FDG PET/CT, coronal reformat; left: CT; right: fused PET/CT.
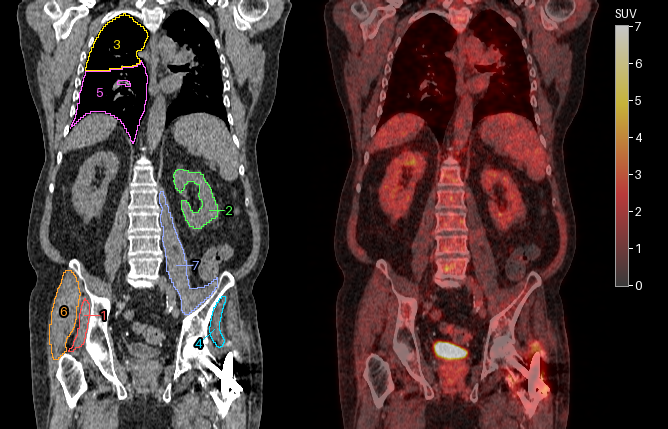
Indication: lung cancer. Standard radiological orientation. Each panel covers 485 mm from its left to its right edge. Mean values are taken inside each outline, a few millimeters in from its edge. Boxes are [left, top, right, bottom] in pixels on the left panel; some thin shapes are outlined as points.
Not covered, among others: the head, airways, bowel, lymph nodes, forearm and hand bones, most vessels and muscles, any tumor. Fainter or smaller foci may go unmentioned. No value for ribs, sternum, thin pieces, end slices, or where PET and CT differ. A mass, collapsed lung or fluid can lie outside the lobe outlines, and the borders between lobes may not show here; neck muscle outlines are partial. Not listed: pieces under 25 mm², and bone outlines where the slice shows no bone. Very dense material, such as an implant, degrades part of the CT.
The plane lies in the back part of the trunk.
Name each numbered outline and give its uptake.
1: right gluteus minimus, mean SUV 1.1
2: left kidney, mean SUV 2.2
3: upper lobe of the right lung, mean SUV 0.6
4: left gluteus minimus, mean SUV 0.9
5: lower lobe of the right lung, mean SUV 0.7
6: right gluteus medius, mean SUV 1.1
7: left iliopsoas muscle, mean SUV 1.0
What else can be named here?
Bladder: [128, 343, 158, 357]; peak above the display maximum of SUV 7
Right kidney: [72, 152, 118, 216]; mean SUV 2.3
Liver: [65, 114, 116, 151]; mean SUV 2.1
Lower lobe of the left lung: [166, 73, 228, 126]; mean SUV 0.8
Upper lobe of the left lung: [163, 11, 219, 81]; mean SUV 0.7
Spleen: [173, 114, 237, 181]; mean SUV 1.9
Aorta: [146, 94, 165, 149] and [159, 37, 175, 61]; mean SUV 1.6
Left iliac artery: [166, 285, 174, 302]
Left iliac vein: [159, 275, 168, 289] and [171, 302, 178, 316]; mean SUV 1.4
Pulmonary artery: [173, 52, 186, 66]; mean SUV 1.9
Left gluteus medius: [225, 288, 240, 346]; mean SUV 0.9
Right psoas muscle: [105, 191, 126, 274]; mean SUV 1.0
Right iliopsoas muscle: [83, 270, 109, 295]; mean SUV 0.9
Left iliac bone and acetabulum: outline 225,270 231,274 233,284 222,292 212,307 205,330 207,342 203,347 195,346 190,350 186,356 187,361 190,363 190,368 187,368 176,379 173,379 183,320 212,295 218,287 220,275; mean SUV 1.1
Left ischiopubic ramus and ischium: [162, 382, 170, 402]; mean SUV 0.9
Right iliac bone, acetabulum and ischium: outline 72,259 78,260 79,269 90,291 109,300 106,332 109,347 111,348 113,372 125,390 125,398 118,398 116,386 102,374 86,347 91,316 91,300 83,281 69,265; mean SUV 1.1
Sacrum: [128, 279, 151, 287]
Left clavicle: [207, 0, 215, 5]
Right clavicle: [79, 0, 94, 8]
Left femur: [183, 341, 241, 417]; mean SUV 1.6
Right femur: [56, 354, 86, 409]; mean SUV 0.5
Left humerus: [237, 0, 267, 23]; mean SUV 0.4
Right humerus: [44, 0, 62, 21]; mean SUV 0.4
Left scapula: [233, 6, 250, 29] and [218, 0, 227, 6]; mean SUV 1.2
Right scapula: [53, 4, 88, 40]; mean SUV 1.1
Vertebrae (parts of 9 levels): [136, 0, 144, 6] and [157, 0, 172, 3] and [141, 7, 161, 27] and [148, 28, 156, 31] and [137, 155, 150, 164] and [131, 167, 156, 184] and [128, 189, 158, 207] and [127, 212, 160, 231] and [127, 236, 161, 254] and [128, 259, 160, 278]; mean SUV 2.3
Right ribs: outline 110,11 133,11 134,13 140,13 140,18 136,14 132,14 131,12 121,12 120,14 116,14 109,20 102,21 105,15 107,15 and [89, 37, 92, 46] and [80, 52, 85, 61] and [77, 64, 82, 74] and [75, 79, 79, 87] and [73, 92, 78, 100] and [70, 107, 74, 117] and [63, 126, 68, 136] and [57, 152, 61, 164] and [49, 184, 52, 192]
Left ribs: [199, 17, 208, 25] and [215, 39, 218, 48] and [220, 54, 224, 63] and [222, 67, 227, 76] and [224, 81, 229, 89] and [223, 96, 229, 106] and [228, 114, 231, 123] and [232, 135, 237, 147] and [239, 165, 243, 173] and [244, 199, 247, 203]